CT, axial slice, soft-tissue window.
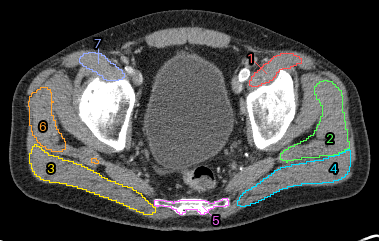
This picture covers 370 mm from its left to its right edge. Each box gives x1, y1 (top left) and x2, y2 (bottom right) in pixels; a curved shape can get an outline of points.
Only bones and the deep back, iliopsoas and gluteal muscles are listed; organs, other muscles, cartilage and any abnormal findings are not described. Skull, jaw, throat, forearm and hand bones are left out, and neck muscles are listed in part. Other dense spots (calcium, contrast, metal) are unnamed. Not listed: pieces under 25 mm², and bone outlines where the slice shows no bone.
Pelvic level.
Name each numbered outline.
1: left iliopsoas
2: left gluteus medius
3: right gluteus maximus
4: left gluteus maximus
5: sacrum
6: right gluteus medius
7: right iliopsoas
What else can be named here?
Left ilium and acetabulum: x1=246 y1=70 x2=295 y2=148
Right ilium and acetabulum: x1=80 y1=78 x2=135 y2=149
Left gluteus minimus: x1=282 y1=76 x2=316 y2=143
Right gluteus minimus: outline 62,86 65,86 68,100 82,122 95,136 95,143 79,139 60,120 57,109